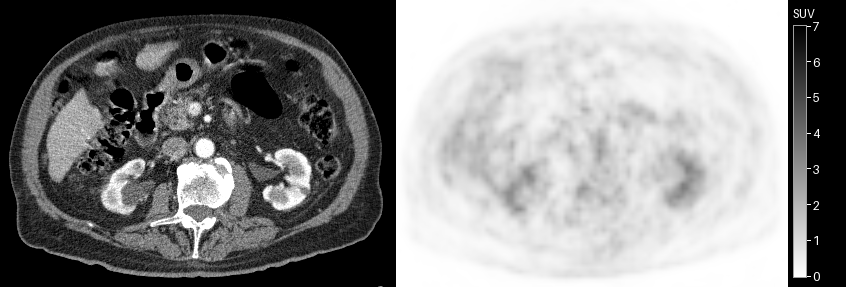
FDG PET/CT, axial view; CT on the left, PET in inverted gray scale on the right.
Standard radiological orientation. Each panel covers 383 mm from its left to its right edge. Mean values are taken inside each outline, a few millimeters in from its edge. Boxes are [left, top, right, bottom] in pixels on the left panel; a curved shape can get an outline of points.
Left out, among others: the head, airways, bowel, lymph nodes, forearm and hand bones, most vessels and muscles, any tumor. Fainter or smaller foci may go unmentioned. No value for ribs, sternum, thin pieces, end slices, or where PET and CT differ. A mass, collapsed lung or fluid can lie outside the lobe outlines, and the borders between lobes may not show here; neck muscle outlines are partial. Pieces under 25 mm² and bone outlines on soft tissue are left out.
Abdominal level.
Structures:
Gallbladder: [92, 89, 108, 104]
Left kidney: [263, 149, 310, 210]; SUVmean 2.5
Right kidney: [102, 159, 144, 213]; SUVmean 2.3
Liver: [46, 92, 104, 181] and [135, 42, 179, 71]; SUVmean 1.5
Pancreas: [160, 94, 191, 130]; SUVmean 1.0
Stomach: [160, 59, 202, 93] and [202, 42, 227, 68]; SUVmean 0.6
Aorta: [195, 139, 213, 158]; SUVmean 2.3
Inferior vena cava: [162, 137, 187, 156]; SUVmean 1.6
Portal and splenic vein: [189, 103, 199, 113]
Left deep back muscles: [203, 228, 270, 259]; SUVmean 0.9
Right deep back muscles: [122, 228, 190, 258]; SUVmean 0.6
Left psoas: [231, 168, 248, 215]; SUVmean 0.8
Right psoas: [151, 183, 170, 215]; SUVmean 0.8
Vertebra: outline 185,165 213,166 223,179 228,174 233,187 218,207 189,204 182,208 182,213 195,222 214,219 213,224 199,234 196,258 192,256 193,228 185,227 181,221 151,225 174,216 179,210 177,171; SUVmean 1.7